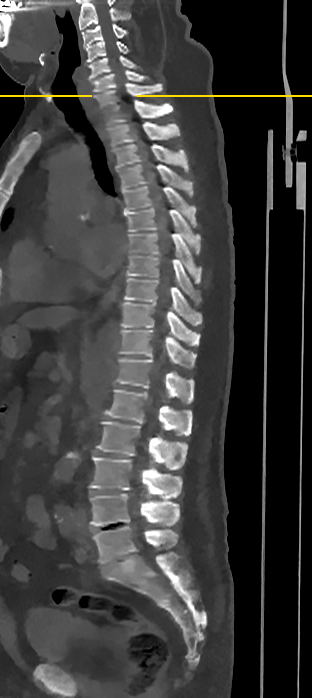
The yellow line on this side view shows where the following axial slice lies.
The line runs through the body of C7.
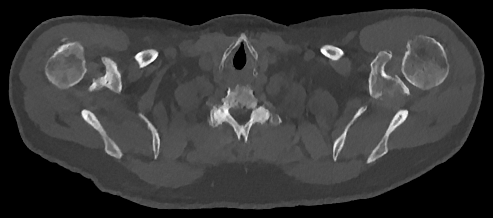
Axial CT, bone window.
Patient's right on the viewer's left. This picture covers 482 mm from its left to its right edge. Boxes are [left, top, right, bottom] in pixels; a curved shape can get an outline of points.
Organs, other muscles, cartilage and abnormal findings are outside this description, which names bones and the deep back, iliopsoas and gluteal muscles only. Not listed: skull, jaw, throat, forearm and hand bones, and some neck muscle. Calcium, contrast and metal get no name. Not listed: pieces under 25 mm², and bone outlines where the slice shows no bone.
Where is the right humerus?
At [44, 37, 88, 90].
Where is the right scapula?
At [79, 54, 121, 97] and outline 84,109 91,109 97,115 106,133 125,155 123,162 110,156 106,140 82,117 and [142, 121, 157, 157].
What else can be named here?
Right deep back muscles (part): [198, 127, 234, 157]
Part of T1: [270, 115, 280, 125]
Left scapula: [370, 51, 413, 103] and outline 396,108 407,111 406,119 387,135 383,156 375,162 365,163 365,157 384,133 and outline 367,108 369,111 366,116 356,124 349,148 338,159 334,159 334,147 337,141 348,133 351,124
C7 vertebra: [206, 87, 269, 142] and [264, 102, 273, 106]
Left clavicle: [318, 43, 341, 59]
Left deep back muscles (part): [250, 126, 285, 157]
Left humerus: [400, 35, 449, 90]
Right clavicle: [138, 46, 161, 65]